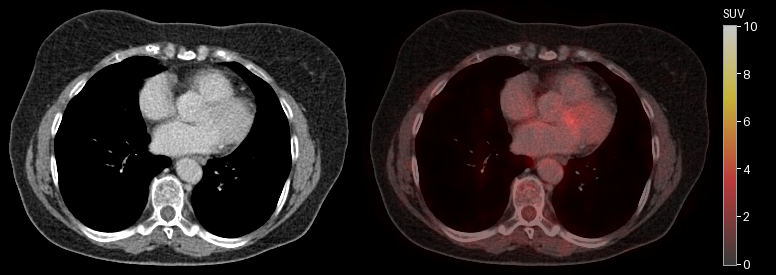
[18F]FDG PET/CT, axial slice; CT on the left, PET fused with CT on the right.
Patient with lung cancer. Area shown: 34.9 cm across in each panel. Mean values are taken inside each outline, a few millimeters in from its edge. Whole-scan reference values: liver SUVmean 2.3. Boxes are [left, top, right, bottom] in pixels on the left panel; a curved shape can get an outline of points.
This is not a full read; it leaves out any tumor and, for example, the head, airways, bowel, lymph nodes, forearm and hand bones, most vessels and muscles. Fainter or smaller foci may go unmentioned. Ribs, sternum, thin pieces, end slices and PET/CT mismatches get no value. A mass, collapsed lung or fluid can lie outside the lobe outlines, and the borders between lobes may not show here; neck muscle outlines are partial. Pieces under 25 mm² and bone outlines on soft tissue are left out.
Thoracic level.
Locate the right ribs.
At [112, 54, 121, 62] and [69, 81, 84, 97] and [52, 114, 60, 134] and [51, 157, 57, 186] and [83, 224, 141, 240].
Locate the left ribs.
At [246, 66, 267, 80] and [280, 100, 291, 117] and [291, 137, 298, 160] and [275, 180, 288, 214] and outline 193,224 216,237 245,242 236,246 217,245 196,233.
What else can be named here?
Right ventricle: [166, 69, 234, 100]; SUVmean 1.1, below the liver
Right lower lobe: [55, 115, 167, 231]; SUVmean 0.3, well below the liver
Left ventricle: [195, 106, 242, 140]; SUVmean 2.2, similar to the liver
Right deep back muscles: [126, 229, 164, 248]; SUVmean 1.1
Sternum: [179, 51, 195, 58]
Right middle lobe: [65, 57, 159, 133]; SUVmean 0.4, well below the liver
Left upper lobe: [228, 63, 290, 148]; SUVmean 0.3, well below the liver
Right atrium: [137, 75, 173, 120]; SUVmean 1.3, below the liver
Myocardium: [203, 94, 256, 148]; SUVmean 1.5, below the liver
Aorta: [177, 158, 202, 183] and [175, 95, 193, 117]; SUVmean 1.4, below the liver
Left deep back muscles: [172, 231, 208, 253]; SUVmean 1.0
Vertebrae (parts of two levels): [140, 177, 193, 236] and [165, 227, 171, 237]; SUVmean 1.5
Left atrium: [154, 121, 219, 154]; SUVmean 1.4, below the liver
Left lower lobe: [192, 144, 290, 237]; SUVmean 0.4, well below the liver